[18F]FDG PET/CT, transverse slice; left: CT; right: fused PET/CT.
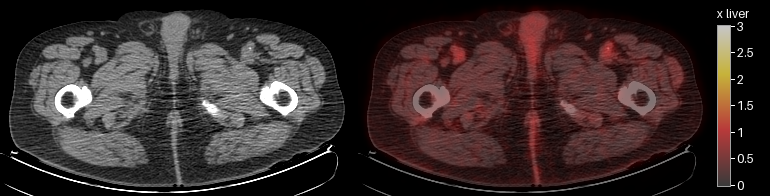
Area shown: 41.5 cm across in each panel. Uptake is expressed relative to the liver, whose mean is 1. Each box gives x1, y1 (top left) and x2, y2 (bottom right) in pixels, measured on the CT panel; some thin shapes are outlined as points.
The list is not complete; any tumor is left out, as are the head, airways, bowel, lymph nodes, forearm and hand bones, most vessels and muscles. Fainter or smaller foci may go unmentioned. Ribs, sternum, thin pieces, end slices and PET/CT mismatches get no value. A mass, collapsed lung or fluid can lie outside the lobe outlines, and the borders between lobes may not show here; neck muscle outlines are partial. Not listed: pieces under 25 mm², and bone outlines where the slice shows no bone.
Pelvis.
| Structure | Location | Uptake |
|---|---|---|
| left gluteus maximus | x1=207 y1=122 x2=292 y2=163 | mean uptake 0.3 times the liver's |
| right gluteus maximus | x1=57 y1=128 x2=144 y2=165 | mean uptake 0.3 times the liver's |
| left ischium | x1=203 y1=100 x2=218 y2=115 | - |
| left femur | x1=261 y1=81 x2=297 y2=114 | mean uptake 0.2 times the liver's |
| right femur | x1=54 y1=84 x2=91 y2=117 | mean uptake 0.3 times the liver's |